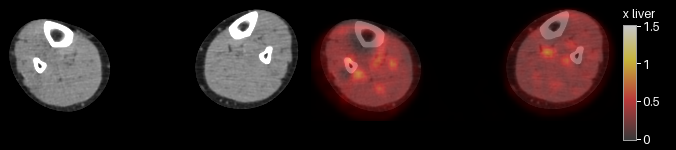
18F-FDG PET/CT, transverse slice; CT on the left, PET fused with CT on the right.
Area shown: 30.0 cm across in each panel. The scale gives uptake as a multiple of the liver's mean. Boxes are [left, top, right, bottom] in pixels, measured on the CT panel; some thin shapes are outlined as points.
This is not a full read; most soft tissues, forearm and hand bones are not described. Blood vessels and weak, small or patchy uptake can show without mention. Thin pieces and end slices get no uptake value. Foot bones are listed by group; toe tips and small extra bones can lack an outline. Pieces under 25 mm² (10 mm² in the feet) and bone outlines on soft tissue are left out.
The slice passes through the lower legs.
On this slice:
Left fibula: [259, 46, 272, 63]
Right fibula: [33, 57, 45, 72]
Left tibia: [229, 11, 257, 39]; mean uptake 0.2 times the liver's
Right tibia: [44, 21, 72, 47]; mean uptake 0.2 times the liver's